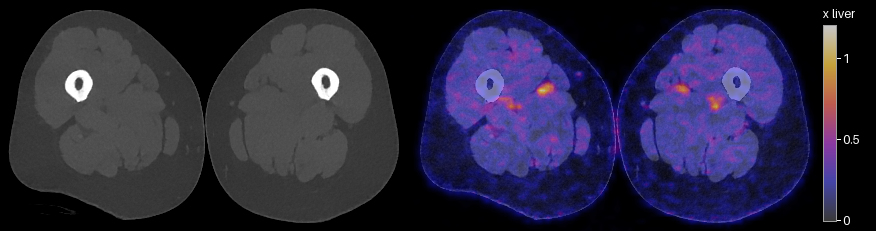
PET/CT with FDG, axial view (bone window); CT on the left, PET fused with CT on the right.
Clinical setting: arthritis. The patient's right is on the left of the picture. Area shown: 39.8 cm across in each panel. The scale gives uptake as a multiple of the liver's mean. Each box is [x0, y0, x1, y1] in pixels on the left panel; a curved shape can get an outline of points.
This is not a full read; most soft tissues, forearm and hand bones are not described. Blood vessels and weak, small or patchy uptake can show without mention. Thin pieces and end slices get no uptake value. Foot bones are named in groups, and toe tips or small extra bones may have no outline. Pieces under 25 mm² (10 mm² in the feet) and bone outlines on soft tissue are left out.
The slice passes through the thighs.
Anatomy and uptake:
- Left femur: [312, 65, 340, 99]; mean uptake 0.2 times the liver's
- Right femur: [64, 68, 92, 101]; mean uptake 0.2 times the liver's